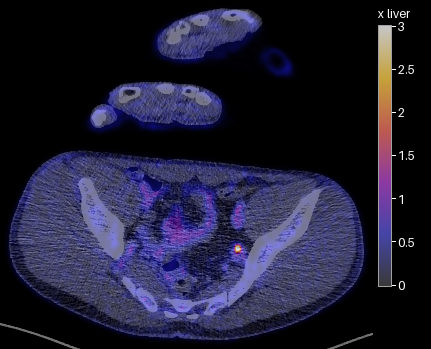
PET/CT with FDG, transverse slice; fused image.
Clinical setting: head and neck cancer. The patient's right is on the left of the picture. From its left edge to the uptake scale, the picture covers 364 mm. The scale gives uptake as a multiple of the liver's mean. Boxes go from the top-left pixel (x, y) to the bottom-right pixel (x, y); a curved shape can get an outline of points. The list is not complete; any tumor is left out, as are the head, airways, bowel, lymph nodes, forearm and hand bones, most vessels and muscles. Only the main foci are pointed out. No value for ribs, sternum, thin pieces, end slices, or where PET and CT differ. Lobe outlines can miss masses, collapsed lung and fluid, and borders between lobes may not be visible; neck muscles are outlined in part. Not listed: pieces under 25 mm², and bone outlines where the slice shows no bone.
Pelvic level.
| Structure | Location | Uptake |
|---|---|---|
| left iliac artery | (236, 200) to (244, 208) | - |
| right iliac artery | (139, 183) to (147, 192) | - |
| left iliac vein | (231, 209) to (243, 226) | - |
| right iliac vein | (140, 193) to (150, 206) | - |
| left gluteus maximus | outline (331, 271) (340, 271) (337, 282) (312, 299) (239, 325) (228, 327) (220, 322) (222, 315) (268, 287) (296, 283) | mean uptake 0.2 times the liver's |
| right gluteus maximus | outline (28, 252) (56, 255) (108, 278) (135, 298) (144, 317) (139, 322) (120, 319) (78, 294) (43, 279) (29, 265) | mean uptake 0.2 times the liver's |
| left gluteus medius | (274, 203) to (350, 277) | mean uptake 0.3 times the liver's |
| right gluteus medius | (22, 175) to (79, 256) | mean uptake 0.3 times the liver's |
| left gluteus minimus | outline (321, 197) (335, 201) (323, 233) (304, 248) (285, 253) (310, 225) (314, 204) | mean uptake 0.3 times the liver's |
| right gluteus minimus | outline (60, 173) (67, 173) (72, 178) (79, 214) (99, 248) (77, 236) (63, 216) (57, 197) | mean uptake 0.2 times the liver's |
| left iliopsoas | (242, 178) to (312, 233) | mean uptake 0.2 times the liver's |
| right iliopsoas | (77, 160) to (139, 219) | mean uptake 0.3 times the liver's |
| left ilium | outline (314, 189) (320, 191) (302, 235) (280, 250) (247, 290) (229, 303) (228, 295) (243, 275) (256, 240) (287, 218) | mean uptake 0.4 times the liver's |
| right ilium | (79, 178) to (122, 259) and (123, 277) to (133, 290) | mean uptake 0.4 times the liver's |
| sacrum | (165, 298) to (199, 319) and (204, 293) to (227, 314) and (136, 289) to (156, 311) | mean uptake 0.6 times the liver's |